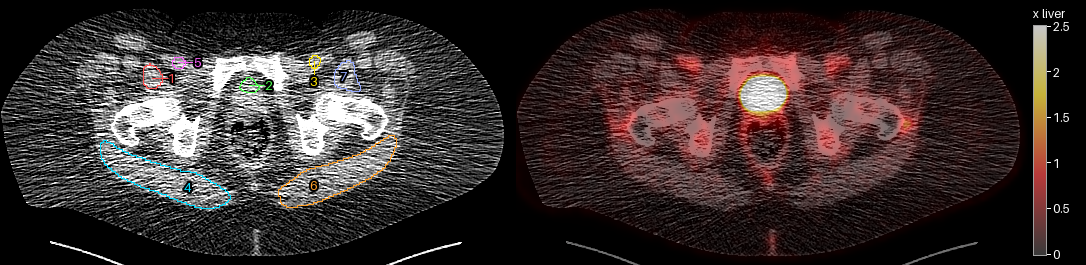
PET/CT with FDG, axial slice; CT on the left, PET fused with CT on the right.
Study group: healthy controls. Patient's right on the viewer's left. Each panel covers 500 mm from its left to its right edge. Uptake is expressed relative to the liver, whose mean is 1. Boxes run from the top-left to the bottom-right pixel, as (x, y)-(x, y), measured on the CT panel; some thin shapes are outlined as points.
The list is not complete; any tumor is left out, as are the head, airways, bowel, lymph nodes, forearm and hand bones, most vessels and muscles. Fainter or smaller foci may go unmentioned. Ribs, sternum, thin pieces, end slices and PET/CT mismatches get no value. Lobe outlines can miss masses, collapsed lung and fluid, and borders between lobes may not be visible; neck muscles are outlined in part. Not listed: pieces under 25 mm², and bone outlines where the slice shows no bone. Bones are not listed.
The slice passes through the pelvis.
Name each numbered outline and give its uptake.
1: right iliopsoas, mean uptake 0.2 times the liver's
2: urinary bladder
3: left femoral vein
4: right gluteus maximus, mean uptake 0.2 times the liver's
5: right femoral vein
6: left gluteus maximus, mean uptake 0.2 times the liver's
7: left iliopsoas, mean uptake 0.3 times the liver's
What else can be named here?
Left femoral artery: (323, 57)-(330, 62)
Right femoral artery: (163, 55)-(171, 64)
On PET there is increased uptake at (224, 76)-(270, 111), in or next to the urinary bladder (peak above 2.5 times the liver's mean, the top of the scale). The bladder's uptake reaches beyond its CT outline.